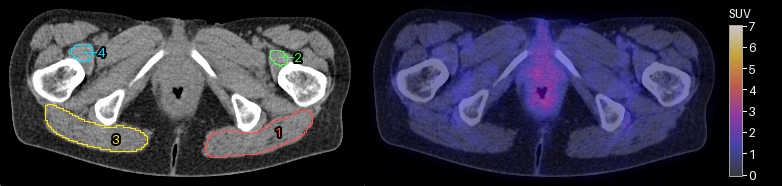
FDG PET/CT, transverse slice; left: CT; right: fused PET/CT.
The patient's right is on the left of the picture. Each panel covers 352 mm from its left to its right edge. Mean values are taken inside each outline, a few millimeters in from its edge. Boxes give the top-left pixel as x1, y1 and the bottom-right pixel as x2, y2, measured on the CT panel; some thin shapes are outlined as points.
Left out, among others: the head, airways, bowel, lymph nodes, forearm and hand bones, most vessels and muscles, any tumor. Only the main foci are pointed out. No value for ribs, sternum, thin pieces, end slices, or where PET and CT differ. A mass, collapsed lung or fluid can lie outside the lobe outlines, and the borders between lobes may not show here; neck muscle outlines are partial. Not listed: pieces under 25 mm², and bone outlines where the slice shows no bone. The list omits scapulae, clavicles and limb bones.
The slice passes through the pelvis.
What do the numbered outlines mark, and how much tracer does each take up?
1: left gluteus maximus, SUVmean about 0.7
2: left iliopsoas
3: right gluteus maximus, SUVmean about 0.7
4: right iliopsoas, SUVmean about 1.0
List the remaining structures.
Left hip bone: x1=231 y1=95 x2=260 y2=131 and x1=189 y1=47 x2=217 y2=80; SUVmean about 0.7
Right hip bone: x1=94 y1=90 x2=124 y2=125 and x1=131 y1=52 x2=164 y2=83; SUVmean about 0.7